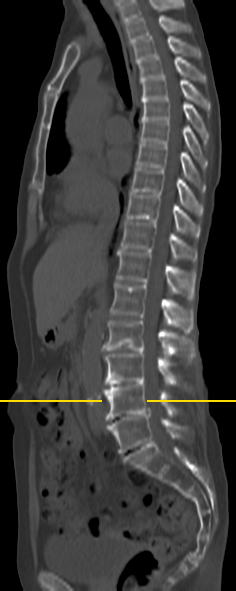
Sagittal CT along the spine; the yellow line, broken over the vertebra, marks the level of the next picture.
The line runs through the body of L4.
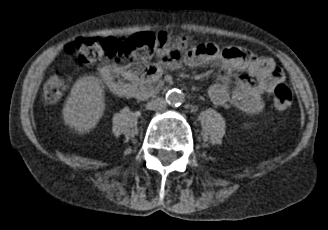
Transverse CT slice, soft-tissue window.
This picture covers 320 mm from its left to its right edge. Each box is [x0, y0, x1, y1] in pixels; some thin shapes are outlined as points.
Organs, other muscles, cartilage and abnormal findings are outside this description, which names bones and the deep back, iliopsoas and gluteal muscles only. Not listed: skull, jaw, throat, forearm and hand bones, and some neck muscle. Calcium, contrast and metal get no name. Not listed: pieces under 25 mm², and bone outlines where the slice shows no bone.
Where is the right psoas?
At [112, 108, 139, 141].
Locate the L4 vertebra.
At [136, 113, 192, 198].
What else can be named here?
Left deep back muscles: [169, 176, 231, 212]
Left psoas: [200, 110, 223, 144]
Right deep back muscles: [93, 168, 157, 209]